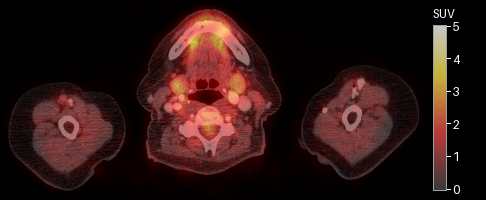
FDG PET/CT, transverse slice; PET fused with CT.
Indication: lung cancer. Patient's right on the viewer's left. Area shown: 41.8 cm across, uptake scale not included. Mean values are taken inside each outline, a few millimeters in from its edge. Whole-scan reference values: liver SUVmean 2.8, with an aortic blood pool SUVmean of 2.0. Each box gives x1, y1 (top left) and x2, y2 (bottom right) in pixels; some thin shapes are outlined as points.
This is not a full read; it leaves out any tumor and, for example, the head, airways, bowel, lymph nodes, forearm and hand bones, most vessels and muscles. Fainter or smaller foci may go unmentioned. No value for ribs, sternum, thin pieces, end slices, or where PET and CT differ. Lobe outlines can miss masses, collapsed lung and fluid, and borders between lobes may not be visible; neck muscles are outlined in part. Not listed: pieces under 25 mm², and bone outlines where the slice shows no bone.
Level of the middle cervical spine.
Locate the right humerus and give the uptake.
At x1=59 y1=116 x2=78 y2=139; SUVmean 0.8.
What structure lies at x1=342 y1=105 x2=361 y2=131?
Left humerus, SUVmean 0.7.
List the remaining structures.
Cervical vertebrae (parts of two levels): x1=198 y1=106 x2=217 y2=116 and outline 196,114 204,121 215,120 220,115 224,124 232,126 232,133 224,134 215,144 214,154 211,149 204,149 199,137 194,134 184,136 180,131 187,121 195,122